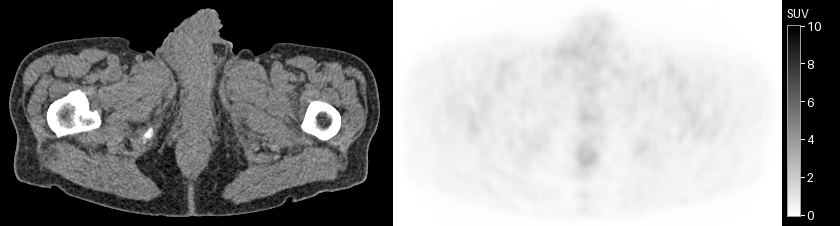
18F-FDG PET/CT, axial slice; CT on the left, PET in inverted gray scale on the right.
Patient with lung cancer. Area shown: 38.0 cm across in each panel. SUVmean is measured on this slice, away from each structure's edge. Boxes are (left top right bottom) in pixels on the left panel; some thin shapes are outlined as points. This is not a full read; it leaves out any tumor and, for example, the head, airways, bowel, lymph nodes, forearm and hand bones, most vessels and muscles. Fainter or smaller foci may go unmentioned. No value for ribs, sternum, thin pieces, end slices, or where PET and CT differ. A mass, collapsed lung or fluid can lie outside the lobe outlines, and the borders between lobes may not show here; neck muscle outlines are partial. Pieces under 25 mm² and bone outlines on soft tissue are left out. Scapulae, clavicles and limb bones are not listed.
Level of the upper thighs, below the pelvic bones.
The left gluteus maximus is at (227 150 340 201), SUVmean about 0.5. Right gluteus maximus, (43 144 155 197), SUVmean about 0.6. Right hip bone at (145 128 152 137).